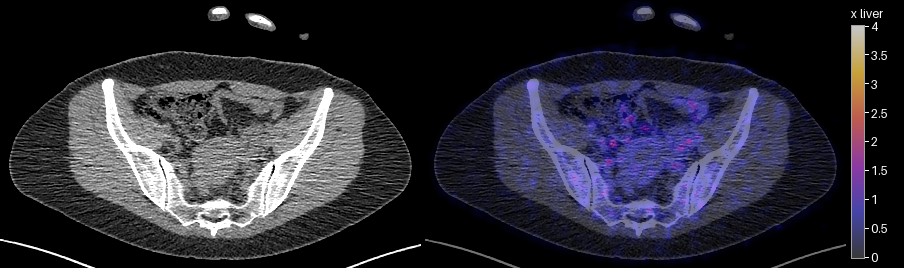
18F-FDG PET/CT, transverse slice; CT on the left, PET fused with CT on the right.
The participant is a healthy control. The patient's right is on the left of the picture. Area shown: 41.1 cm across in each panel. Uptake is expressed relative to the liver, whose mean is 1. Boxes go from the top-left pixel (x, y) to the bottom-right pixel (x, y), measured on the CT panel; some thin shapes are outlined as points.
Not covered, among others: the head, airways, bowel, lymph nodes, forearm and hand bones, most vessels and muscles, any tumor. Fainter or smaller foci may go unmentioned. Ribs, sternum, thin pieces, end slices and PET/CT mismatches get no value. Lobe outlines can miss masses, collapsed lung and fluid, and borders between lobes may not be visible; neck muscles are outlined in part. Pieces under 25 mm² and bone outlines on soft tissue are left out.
The slice passes through the pelvis.
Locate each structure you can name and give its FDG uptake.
Right iliac artery at (163, 124) to (170, 132). Left iliac vein at (260, 136) to (270, 148). Right iliac vein: (168, 135) to (178, 143). The left deep back muscles are at (226, 229) to (238, 235). Right deep back muscles: (193, 226) to (205, 232). Left gluteus maximus outline (348, 169) (353, 169) (352, 180) (338, 194) (285, 222) (259, 229) (263, 221) (294, 196) (321, 186): mean uptake 0.2 times the liver's. Right gluteus maximus, outline (72, 161) (81, 162) (117, 186) (155, 204) (175, 221) (178, 229) (163, 228) (92, 191) (74, 174), mean uptake 0.2 times the liver's. The left gluteus medius is at outline (346, 102) (355, 102) (361, 110) (358, 158) (347, 168) (300, 188) (302, 176) (336, 138), mean uptake 0.3 times the liver's. Right gluteus medius, outline (79, 95) (88, 98) (88, 117) (99, 143) (135, 176) (135, 185) (126, 185) (109, 177) (72, 155) (69, 148) (69, 104), mean uptake 0.2 times the liver's. Left gluteus minimus (313, 98) to (345, 157): mean uptake 0.3 times the liver's. The right gluteus minimus is at outline (96, 89) (102, 96) (105, 126) (121, 157) (100, 140) (92, 125) (91, 95), mean uptake 0.3 times the liver's. Left iliopsoas, (266, 92) to (322, 151), mean uptake 0.3 times the liver's. Right iliopsoas (117, 98) to (168, 148): mean uptake 0.3 times the liver's. Left ilium outline (325, 89) (332, 90) (333, 95) (325, 112) (318, 145) (305, 159) (285, 197) (265, 214) (266, 192) (274, 161) (302, 140) (322, 105): mean uptake 0.6 times the liver's. The right ilium is at outline (105, 79) (113, 81) (111, 91) (122, 128) (140, 146) (159, 156) (165, 179) (162, 206) (143, 192) (128, 159) (109, 134) (102, 88), mean uptake 0.7 times the liver's. The sacrum is at outline (162, 161) (172, 167) (182, 186) (179, 192) (185, 203) (197, 206) (222, 199) (234, 206) (244, 206) (248, 202) (249, 187) (268, 164) (270, 172) (262, 193) (262, 214) (247, 225) (231, 223) (217, 229) (213, 235) (210, 229) (198, 222) (182, 225) (166, 209) (168, 182), mean uptake 0.7 times the liver's.